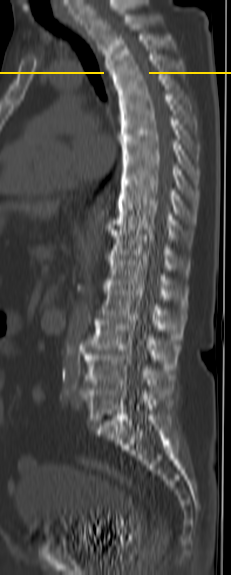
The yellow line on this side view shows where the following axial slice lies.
The line crosses the T4 vertebral body.
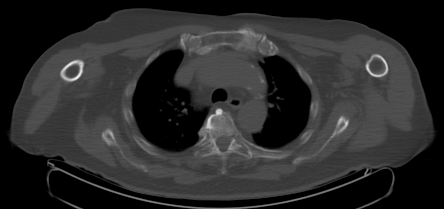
CT, axial slice, bone window.
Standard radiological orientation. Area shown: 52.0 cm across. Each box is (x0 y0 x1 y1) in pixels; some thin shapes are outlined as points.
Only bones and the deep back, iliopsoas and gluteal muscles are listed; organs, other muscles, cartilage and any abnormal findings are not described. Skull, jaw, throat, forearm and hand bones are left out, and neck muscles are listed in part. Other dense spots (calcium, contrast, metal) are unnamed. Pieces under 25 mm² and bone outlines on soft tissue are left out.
Structures:
- T4 vertebra: (207 109 236 135) and (220 152 231 161) and (221 166 225 172)
- Part of T5: (195 138 222 158) and (224 139 250 158)
- Left 1st rib: (264 42 278 55)
- Left 2nd rib: (298 67 311 84)
- Left 3rd rib: (310 102 317 117)
- Left 4th rib: (301 130 312 143)
- Left 5th rib: outline 239,132 246,141 258,148 281,151 287,155 280,158 256,155 249,151 238,138
- Right 1st rib: (179 36 183 47)
- Right 2nd rib: (146 51 158 65)
- Right 3rd rib: (126 81 134 95)
- Right 4th rib: (124 109 132 122)
- Right 5th rib: (134 137 156 155) and (200 130 207 144)
- Sternum: (198 30 245 49)
- Left humerus: (365 53 387 77)
- Right humerus: (60 59 83 81)
- Left scapula: outline 341,115 348,119 346,127 330,139 316,155 294,162 298,156 315,153 330,137
- Right scapula: outline 107,127 112,130 123,154 130,160 145,165 145,169 131,164 123,157 116,145 108,144 103,139 102,133
- Left deep back muscles: (228 155 253 171)
- Right deep back muscles: (190 156 219 172)